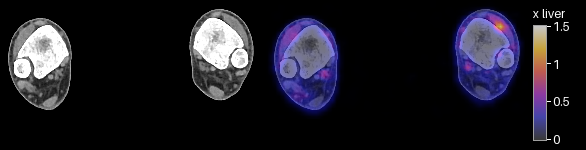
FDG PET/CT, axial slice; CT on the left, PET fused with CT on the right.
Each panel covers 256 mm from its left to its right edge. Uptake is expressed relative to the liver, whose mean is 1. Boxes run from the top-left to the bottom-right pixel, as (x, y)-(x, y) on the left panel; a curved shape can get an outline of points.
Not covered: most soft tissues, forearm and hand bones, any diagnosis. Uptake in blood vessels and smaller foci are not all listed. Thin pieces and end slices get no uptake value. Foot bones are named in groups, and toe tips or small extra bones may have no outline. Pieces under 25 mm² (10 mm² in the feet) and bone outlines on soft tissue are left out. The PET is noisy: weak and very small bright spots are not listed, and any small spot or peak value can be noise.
Lower legs.
[{"structure": "left fibula", "location": "(231, 47)-(247, 66)", "uptake": "mean uptake 0.2 times the liver's"}, {"structure": "right fibula", "location": "(13, 57)-(31, 77)", "uptake": "mean uptake 0.1 times the liver's"}, {"structure": "left tibia", "location": "(194, 18)-(243, 68)", "uptake": "mean uptake 0.1 times the liver's"}, {"structure": "right tibia", "location": "(18, 24)-(67, 77)", "uptake": "mean uptake 0.1 times the liver's"}]